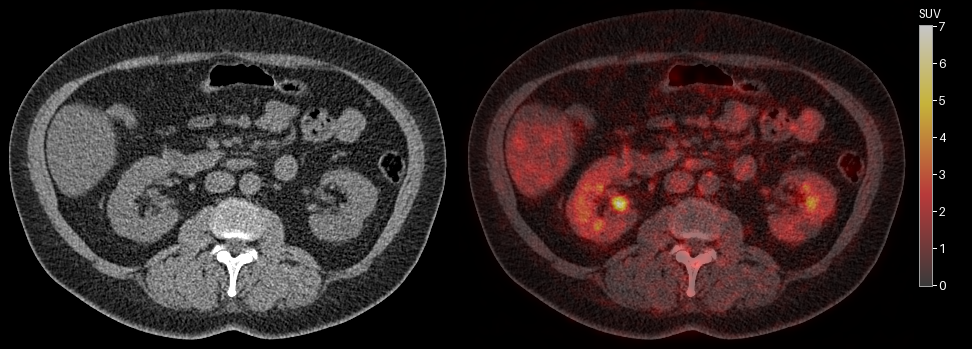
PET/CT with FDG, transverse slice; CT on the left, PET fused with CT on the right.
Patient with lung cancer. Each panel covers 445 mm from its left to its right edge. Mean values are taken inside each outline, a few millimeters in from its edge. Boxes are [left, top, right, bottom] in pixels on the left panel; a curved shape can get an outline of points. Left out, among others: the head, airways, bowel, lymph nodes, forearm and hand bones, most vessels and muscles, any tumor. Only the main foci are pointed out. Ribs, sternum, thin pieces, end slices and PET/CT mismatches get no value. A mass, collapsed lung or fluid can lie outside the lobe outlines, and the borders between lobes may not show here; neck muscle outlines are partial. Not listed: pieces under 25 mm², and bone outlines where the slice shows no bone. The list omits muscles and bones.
Abdominal level.
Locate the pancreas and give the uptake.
At [195, 149, 224, 167]; SUVmean about 1.4.
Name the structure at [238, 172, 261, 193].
Aorta, SUVmean about 1.1.
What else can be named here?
Left kidney: [309, 169, 376, 239]; SUVmean about 1.9
Liver: [46, 105, 116, 196]; SUVmean about 1.5
Inferior vena cava: [205, 171, 234, 191]; SUVmean about 1.5
Right kidney: [108, 155, 177, 241]; SUVmean about 2.2
On PET there is increased uptake at [349, 200, 353, 205], in or next to the left kidney (peak SUV 4.5 in this picture). Increased uptake in or close to the right kidney lies at [154, 197, 166, 209]; peak SUV 6.8 in this picture.